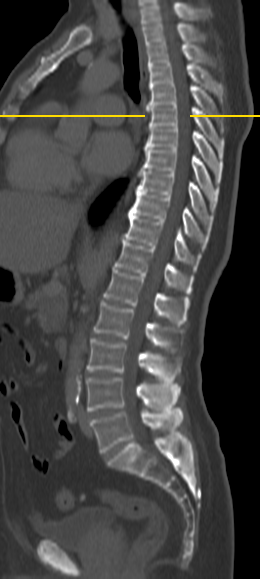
The yellow line on this side view shows where the following axial slice lies.
The line runs through the body of T6.
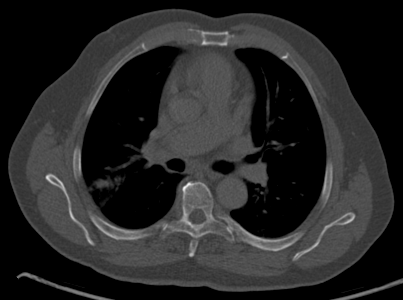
Axial CT, bone window.
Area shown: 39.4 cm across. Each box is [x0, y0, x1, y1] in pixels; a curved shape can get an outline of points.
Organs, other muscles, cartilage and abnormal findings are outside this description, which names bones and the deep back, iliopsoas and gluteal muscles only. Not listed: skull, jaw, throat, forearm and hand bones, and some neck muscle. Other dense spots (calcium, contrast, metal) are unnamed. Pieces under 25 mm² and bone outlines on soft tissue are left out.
Part of T5 at [189, 240, 198, 256]. T6 at outline 189,181 205,184 210,190 213,198 211,216 227,226 233,235 231,242 216,232 194,237 185,231 172,231 160,236 166,224 183,216 182,189. The left rib 4 is at [282, 52, 319, 112]. The left rib 5 is at [322, 163, 332, 208]. Left rib 6 at outline 216,211 263,240 281,240 299,232 302,234 295,242 275,251 259,248 245,242 216,215. The right rib 4 is at outline 142,44 147,49 126,60 111,75 90,114 86,115 92,98 109,72 126,55. Right rib 5: [74, 147, 81, 180]. Right rib 6: outline 91,215 119,229 145,229 146,233 151,234 138,239 115,239 95,225. Sternum: [197, 30, 231, 45]. Left scapula at outline 348,212 354,213 354,218 350,222 332,225 324,232 316,246 294,259 297,252 310,247 316,241 326,225. Right scapula: outline 48,173 53,174 62,182 70,200 72,213 84,226 92,243 87,240 82,229 70,217 63,191 46,179. Left paraspinal muscles at [200, 237, 236, 257]. Right paraspinal muscles: [154, 233, 187, 254].